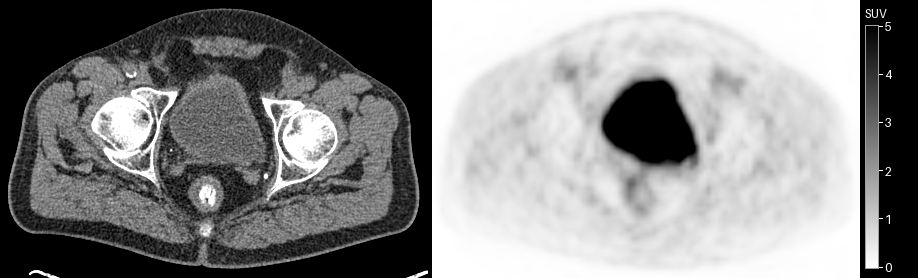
FDG PET/CT, axial slice; CT on the left, PET in inverted gray scale on the right.
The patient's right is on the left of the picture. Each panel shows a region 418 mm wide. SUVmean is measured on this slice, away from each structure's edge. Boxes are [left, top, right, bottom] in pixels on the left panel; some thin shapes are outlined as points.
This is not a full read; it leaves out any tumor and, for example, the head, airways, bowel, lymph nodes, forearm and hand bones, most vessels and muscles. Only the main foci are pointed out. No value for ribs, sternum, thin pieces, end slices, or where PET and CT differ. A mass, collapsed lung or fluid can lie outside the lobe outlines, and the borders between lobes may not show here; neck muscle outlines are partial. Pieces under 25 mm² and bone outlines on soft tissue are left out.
Pelvic level.
| Structure | Location | Uptake |
|---|---|---|
| bladder | [170, 74, 263, 163] | peak above the display maximum of SUV 5 |
| left femoral artery | [302, 76, 315, 89] | - |
| right femoral artery | [123, 64, 136, 77] | - |
| left femoral vein | [282, 81, 302, 97] | mean SUV 1.3 |
| right femoral vein | [136, 70, 152, 84] | - |
| left gluteus maximus | [227, 182, 390, 247] | mean SUV 0.7 |
| right gluteus maximus | [33, 170, 184, 241] | mean SUV 0.6 |
| left gluteus medius | [342, 131, 387, 187] | mean SUV 0.8 |
| right gluteus medius | [37, 111, 75, 169] | mean SUV 0.8 |
| left gluteus minimus | outline 357,121 364,125 358,154 338,175 330,175 328,171 344,150 | mean SUV 1.0 |
| right gluteus minimus | [65, 127, 96, 158] | - |
| left iliopsoas muscle | [311, 81, 361, 106] | mean SUV 0.8 |
| right iliopsoas muscle | [88, 62, 124, 87] | mean SUV 0.7 |
| left pelvic bone around the acetabulum | outline 262,96 301,102 302,110 289,128 293,150 303,158 326,159 326,164 312,177 280,187 270,195 268,190 276,181 279,169 279,153 274,124 263,106 | mean SUV 0.9 |
| right pelvic bone around the acetabulum | outline 140,87 178,91 162,115 153,144 155,183 144,175 117,166 106,155 108,148 130,147 136,141 143,115 128,98 131,91 | mean SUV 0.8 |
| coccyx or lowest sacrum | [200, 224, 210, 235] | - |
| left femur | [282, 108, 338, 163] | mean SUV 0.6 |
| right femur | [90, 96, 152, 152] | mean SUV 0.5 |